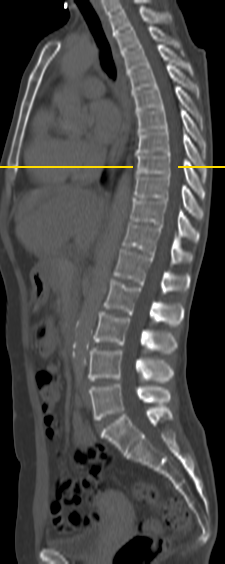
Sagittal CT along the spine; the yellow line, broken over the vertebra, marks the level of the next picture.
The slice is at T9.
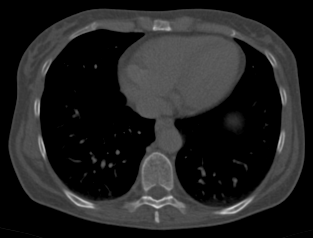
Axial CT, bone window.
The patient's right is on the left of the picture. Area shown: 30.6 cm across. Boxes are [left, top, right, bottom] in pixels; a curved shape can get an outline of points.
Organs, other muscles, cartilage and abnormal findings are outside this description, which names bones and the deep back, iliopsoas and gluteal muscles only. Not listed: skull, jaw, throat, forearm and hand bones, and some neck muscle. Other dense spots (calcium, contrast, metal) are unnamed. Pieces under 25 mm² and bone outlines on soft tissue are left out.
| Structure | Location |
|---|---|
| part of T8 | [155, 211, 159, 221] |
| T9 | [141, 152, 172, 191] and [126, 194, 186, 213] |
| left rib 5 | [230, 29, 239, 36] |
| left rib 6 | [266, 51, 276, 67] |
| left rib 7 | [280, 88, 285, 105] |
| left rib 8 | [277, 131, 283, 153] |
| left rib 9 | [213, 197, 253, 213] |
| right rib 5 | [69, 23, 96, 39] |
| right rib 6 | [41, 60, 51, 76] |
| right rib 7 | [35, 99, 39, 116] |
| right rib 8 | [38, 135, 45, 159] |
| right rib 9 | [64, 191, 96, 208] |
| sternum | [152, 20, 170, 30] |
| left paraspinal muscles | [161, 208, 200, 224] |
| right paraspinal muscles | [115, 206, 152, 221] |